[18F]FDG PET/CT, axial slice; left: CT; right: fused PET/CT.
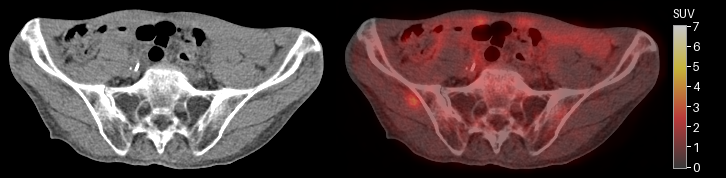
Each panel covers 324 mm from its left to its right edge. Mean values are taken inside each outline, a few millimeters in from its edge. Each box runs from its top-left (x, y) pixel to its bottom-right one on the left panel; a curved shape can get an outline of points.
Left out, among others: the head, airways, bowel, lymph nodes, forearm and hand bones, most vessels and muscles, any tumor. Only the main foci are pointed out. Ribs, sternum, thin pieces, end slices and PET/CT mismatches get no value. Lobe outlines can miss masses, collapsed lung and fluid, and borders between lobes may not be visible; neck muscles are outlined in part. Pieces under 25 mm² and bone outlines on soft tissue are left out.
The slice passes through the pelvis.
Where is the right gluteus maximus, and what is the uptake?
At (54, 114) to (107, 153); SUVmean 0.8.
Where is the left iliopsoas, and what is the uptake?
At (209, 46) to (282, 87); SUVmean 0.9.
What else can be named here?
Left gluteus maximus: (209, 125) to (265, 156); SUVmean 0.8
Right iliac artery: (129, 55) to (136, 64)
Right ilium: outline (34, 18) (39, 20) (40, 34) (60, 71) (85, 85) (104, 86) (104, 94) (116, 114) (114, 122) (124, 137) (124, 153) (115, 151) (100, 133) (83, 97) (70, 84) (35, 61) (31, 45) (21, 37) (26, 23); SUVmean 1.2
Left gluteus medius: outline (306, 69) (311, 69) (314, 74) (313, 85) (308, 90) (264, 118) (242, 127) (229, 128) (235, 115) (252, 100) (288, 85); SUVmean 0.7
Sacrum: (106, 68) to (217, 153); SUVmean 1.4
Left iliac vein: (185, 68) to (204, 84)
Right gluteus medius: outline (18, 60) (24, 60) (55, 85) (70, 92) (72, 104) (77, 107) (84, 105) (90, 112) (91, 121) (81, 121) (49, 104) (30, 82) (18, 74) (15, 67); SUVmean 1.0
Left gluteus minimus: (279, 75) to (293, 85)
Left iliac artery: (205, 65) to (210, 71)
Right iliopsoas: (51, 42) to (127, 82); SUVmean 1.0
Right deep back muscles: (131, 139) to (153, 159); SUVmean 0.7
Left ilium: outline (302, 31) (310, 32) (316, 38) (319, 50) (306, 51) (298, 67) (288, 76) (255, 91) (234, 112) (217, 141) (202, 153) (195, 153) (202, 134) (200, 128) (208, 121) (218, 92) (226, 88) (251, 88) (270, 78) (279, 70); SUVmean 1.2
Right gluteus minimus: (32, 62) to (54, 79)
Left deep back muscles: (168, 142) to (190, 161); SUVmean 0.7
Right iliac vein: (123, 62) to (133, 76)